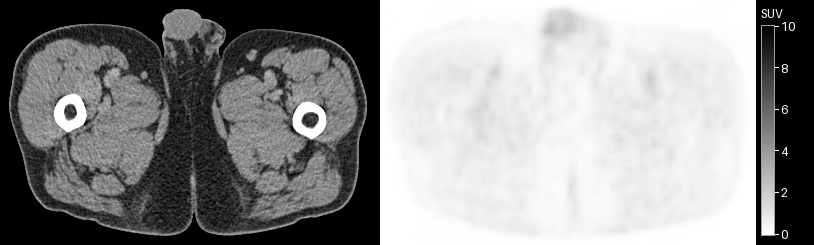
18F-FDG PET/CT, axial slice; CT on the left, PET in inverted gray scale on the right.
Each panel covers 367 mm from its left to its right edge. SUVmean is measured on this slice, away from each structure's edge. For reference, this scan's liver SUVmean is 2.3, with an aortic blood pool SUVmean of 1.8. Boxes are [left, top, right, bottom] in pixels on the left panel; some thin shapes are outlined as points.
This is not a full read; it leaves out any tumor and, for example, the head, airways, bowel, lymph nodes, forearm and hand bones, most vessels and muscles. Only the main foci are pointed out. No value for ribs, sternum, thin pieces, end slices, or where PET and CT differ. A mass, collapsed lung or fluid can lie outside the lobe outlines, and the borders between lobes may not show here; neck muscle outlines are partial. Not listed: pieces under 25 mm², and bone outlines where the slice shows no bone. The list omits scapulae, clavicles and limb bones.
Upper thighs.
On this slice:
Left gluteus maximus: [261, 156, 336, 214]; mean SUV 0.6
Right gluteus maximus: [50, 164, 117, 210]; mean SUV 0.6